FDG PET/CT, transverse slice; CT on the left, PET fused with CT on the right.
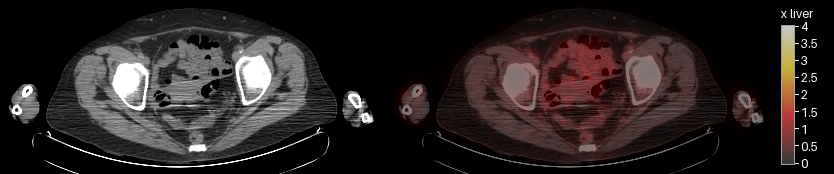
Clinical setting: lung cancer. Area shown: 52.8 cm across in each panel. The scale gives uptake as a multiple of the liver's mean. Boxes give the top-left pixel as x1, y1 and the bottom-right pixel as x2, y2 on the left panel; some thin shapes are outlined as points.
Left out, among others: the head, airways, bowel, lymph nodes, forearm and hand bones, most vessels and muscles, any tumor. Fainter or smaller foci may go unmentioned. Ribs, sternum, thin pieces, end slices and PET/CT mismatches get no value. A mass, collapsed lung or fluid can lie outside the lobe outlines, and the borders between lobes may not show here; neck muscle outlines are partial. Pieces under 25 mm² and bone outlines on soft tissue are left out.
Pelvis.
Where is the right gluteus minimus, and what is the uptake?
Outline 100,64 104,69 107,81 120,102 111,99 99,85 97,67; mean uptake 0.3 times the liver's.
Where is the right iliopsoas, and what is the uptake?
At x1=108 y1=47 x2=140 y2=63; mean uptake 0.3 times the liver's.
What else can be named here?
Right external iliac or femoral vein: x1=142 y1=57 x2=149 y2=65
Right external iliac or femoral artery: x1=138 y1=53 x2=142 y2=58
Left external iliac or femoral vein: x1=232 y1=52 x2=239 y2=60
Left gluteus minimus: x1=266 y1=53 x2=287 y2=95; mean uptake 0.3 times the liver's
Left gluteus medius: x1=277 y1=55 x2=302 y2=99; mean uptake 0.3 times the liver's
Left gluteus maximus: outline 299,95 302,95 303,103 293,113 261,127 234,145 224,148 217,146 217,143 228,132 256,113; mean uptake 0.2 times the liver's
Right femur: x1=122 y1=74 x2=134 y2=85
Right gluteus maximus: outline 93,107 114,113 134,125 157,133 174,143 179,150 174,152 121,137 92,118 88,108; mean uptake 0.3 times the liver's
Coccyx or lowest sacrum: x1=188 y1=145 x2=205 y2=151
Left ilium and acetabulum: x1=236 y1=56 x2=270 y2=104; mean uptake 0.3 times the liver's
Left external iliac or femoral artery: x1=238 y1=47 x2=243 y2=52
Right gluteus medius: x1=75 y1=66 x2=103 y2=107; mean uptake 0.3 times the liver's
Left iliopsoas: x1=243 y1=39 x2=271 y2=55; mean uptake 0.3 times the liver's
Left femur: x1=247 y1=66 x2=261 y2=81
Right ilium and acetabulum: x1=113 y1=63 x2=147 y2=109; mean uptake 0.3 times the liver's